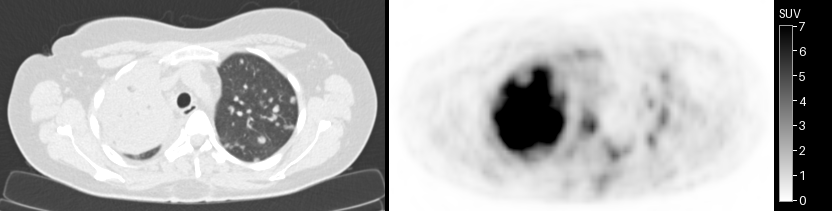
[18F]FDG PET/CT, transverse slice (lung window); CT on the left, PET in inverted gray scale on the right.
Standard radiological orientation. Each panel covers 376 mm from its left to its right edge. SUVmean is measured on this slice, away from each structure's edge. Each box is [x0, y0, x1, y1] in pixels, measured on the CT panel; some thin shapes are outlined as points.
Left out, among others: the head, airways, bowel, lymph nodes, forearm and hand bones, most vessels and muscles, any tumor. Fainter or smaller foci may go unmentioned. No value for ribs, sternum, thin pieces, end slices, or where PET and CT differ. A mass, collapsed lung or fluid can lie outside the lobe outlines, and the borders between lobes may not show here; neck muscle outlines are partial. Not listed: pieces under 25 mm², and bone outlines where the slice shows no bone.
The slice passes through the chest.
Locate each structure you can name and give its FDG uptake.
Left lower lobe at [223, 143, 277, 161]. Left upper lobe, [215, 53, 297, 149], SUVmean about 0.9. Aorta: [186, 71, 197, 82]. The left deep back muscles are at [201, 156, 226, 176], SUVmean about 1.6. The right deep back muscles are at [163, 156, 192, 175], SUVmean about 1.3. Left scapula at outline 321,121 328,121 330,124 318,134 311,148 285,170 283,177 272,179 271,177 295,160 312,143. Right scapula at outline 66,125 70,127 75,145 85,156 98,166 119,175 122,180 114,177 96,178 96,170 77,151 71,138 58,132 59,127. Sternum: [170, 45, 217, 63]. Vertebrae (parts of two levels): [186, 111, 212, 133] and [167, 139, 192, 161] and [201, 142, 211, 149] and [213, 153, 223, 161] and [195, 157, 200, 176]. The right ribs are at [115, 63, 134, 78] and [95, 91, 103, 107] and [92, 117, 97, 136] and [165, 134, 184, 155] and [104, 146, 128, 165]. Left ribs at [247, 47, 269, 61] and [287, 74, 299, 90] and [296, 111, 305, 132] and [210, 134, 243, 164] and [247, 154, 280, 169].
An area of increased uptake lies in the chest, right of the midline, covering [102, 64, 177, 160]; peak over SUV 7, where the scale ends. There is a focus of increased uptake in the spine (peak SUV 5.7 in this picture), at [194, 119, 206, 134]. A focus of increased uptake lies in the left lung field, in or next to the left upper lobe, at [260, 136, 263, 143]; peak SUV 3.9 in this picture.